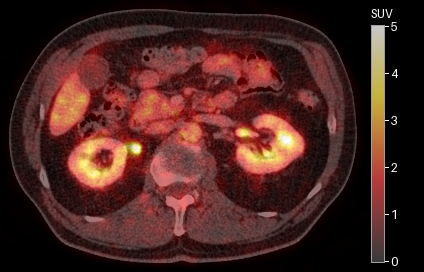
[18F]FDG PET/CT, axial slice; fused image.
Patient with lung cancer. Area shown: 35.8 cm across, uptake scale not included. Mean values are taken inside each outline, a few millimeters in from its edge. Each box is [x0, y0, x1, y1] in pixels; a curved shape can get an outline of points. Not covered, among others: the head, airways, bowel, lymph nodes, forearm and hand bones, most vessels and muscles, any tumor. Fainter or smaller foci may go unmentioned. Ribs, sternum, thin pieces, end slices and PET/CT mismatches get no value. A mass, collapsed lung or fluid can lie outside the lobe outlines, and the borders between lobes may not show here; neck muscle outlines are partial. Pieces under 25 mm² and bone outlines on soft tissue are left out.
The slice passes through the abdomen.
Anatomy and uptake:
Gallbladder: [77, 55, 108, 88]; SUVmean about 1.1
Left kidney: [236, 113, 304, 172]; SUVmean about 2.8
Right kidney: [68, 138, 127, 186]; SUVmean about 2.8
Liver: [49, 72, 90, 135]; SUVmean about 2.4
Pancreas: [136, 90, 179, 120]; SUVmean about 2.1
Aorta: [182, 123, 201, 142]; SUVmean about 2.3
Inferior vena cava: [148, 121, 167, 134]
Left deep back muscles: [186, 203, 267, 242]; SUVmean about 0.6
Right deep back muscles: [86, 207, 172, 243]; SUVmean about 0.7
Left psoas: [206, 156, 213, 185]
Right psoas: [145, 172, 153, 191]
Vertebrae (parts of two levels): [188, 146, 199, 151] and [151, 156, 187, 185] and [193, 190, 198, 198] and [166, 195, 193, 234]
Right ribs: [40, 167, 47, 186] and [85, 216, 101, 220]
Left ribs: [328, 115, 335, 132] and [308, 183, 321, 197] and [259, 212, 276, 215]
Increased uptake in or close to the left kidney lies at [279, 133, 291, 145]; peak over SUV 5, where the scale ends. Increased uptake in or close to the right kidney lies at [127, 145, 139, 151]; peak SUV 4.7 in this picture.